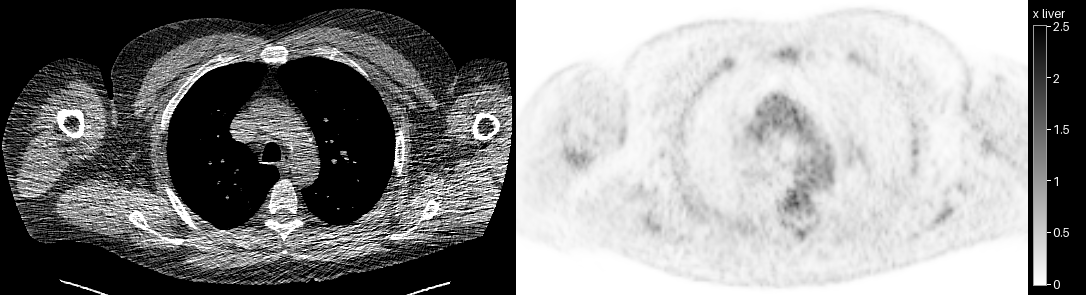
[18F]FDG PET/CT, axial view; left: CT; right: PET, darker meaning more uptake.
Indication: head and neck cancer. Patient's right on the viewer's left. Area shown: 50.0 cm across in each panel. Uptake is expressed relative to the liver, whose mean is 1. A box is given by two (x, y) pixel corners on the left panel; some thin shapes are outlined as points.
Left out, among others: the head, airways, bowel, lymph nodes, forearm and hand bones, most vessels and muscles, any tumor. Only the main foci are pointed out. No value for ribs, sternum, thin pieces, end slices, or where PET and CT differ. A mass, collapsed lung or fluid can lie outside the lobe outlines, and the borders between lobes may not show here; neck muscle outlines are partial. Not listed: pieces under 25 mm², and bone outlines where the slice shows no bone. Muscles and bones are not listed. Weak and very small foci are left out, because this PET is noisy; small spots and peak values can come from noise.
Thoracic level.
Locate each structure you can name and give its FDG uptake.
Anatomy and uptake:
Left lower lobe: (301, 179)-(374, 224); mean uptake 0.3 times the liver's
Left upper lobe: (276, 60)-(392, 199); mean uptake 0.2 times the liver's
Right upper lobe: (167, 67)-(277, 227); mean uptake 0.2 times the liver's
Aorta: (255, 103)-(317, 184); mean uptake 0.8 times the liver's